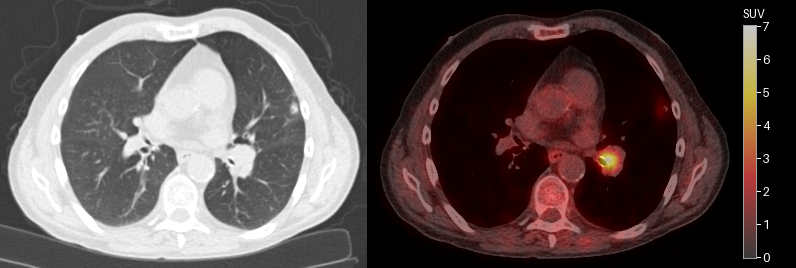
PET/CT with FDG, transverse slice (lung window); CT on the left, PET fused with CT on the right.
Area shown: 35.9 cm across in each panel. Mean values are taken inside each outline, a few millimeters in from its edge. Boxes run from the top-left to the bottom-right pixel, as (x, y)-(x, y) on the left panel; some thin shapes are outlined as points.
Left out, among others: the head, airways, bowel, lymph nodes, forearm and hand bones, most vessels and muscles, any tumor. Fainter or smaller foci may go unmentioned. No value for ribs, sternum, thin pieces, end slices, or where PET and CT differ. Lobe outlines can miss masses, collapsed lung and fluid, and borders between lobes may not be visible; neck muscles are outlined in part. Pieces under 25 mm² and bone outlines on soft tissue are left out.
Thoracic level.
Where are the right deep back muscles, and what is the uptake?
At (133, 231)-(175, 248); SUVmean 1.1.
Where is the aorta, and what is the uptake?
At (163, 89)-(196, 118) and (187, 154)-(213, 182); SUVmean 1.3.
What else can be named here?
Sternum: (163, 24)-(197, 39)
Pulmonary artery: (240, 151)-(253, 172)
Junction of the right ventricular outflow tract and the main pulmonary artery: (194, 68)-(226, 105); SUVmean 1.1
Left lower lobe: (203, 142)-(303, 228); SUVmean 0.4
Right ribs: (70, 62)-(85, 85) and (59, 100)-(65, 115) and (51, 126)-(59, 144) and (56, 160)-(65, 185) and (74, 206)-(102, 232)
Left ribs: (276, 56)-(292, 81) and (300, 102)-(309, 118) and (305, 139)-(312, 156) and (293, 176)-(304, 204) and (240, 225)-(273, 238)
Left deep back muscles: (187, 233)-(229, 250); SUVmean 1.4
Right atrium: (159, 89)-(162, 98)
Left scapula: (311, 160)-(335, 200)
Right upper lobe: (73, 39)-(195, 96); SUVmean 0.3
Right middle lobe: (60, 80)-(155, 145); SUVmean 0.4
Left upper lobe: (197, 31)-(304, 151); SUVmean 0.4
Right lower lobe: (60, 139)-(176, 227); SUVmean 0.5
Right scapula: (32, 169)-(60, 210)
Vertebrae (parts of two levels): (155, 176)-(210, 233) and (178, 234)-(183, 246); SUVmean 2.1
There is a focus of increased uptake in the chest, left of the midline, next to the left lower lobe and the pulmonary artery (peak SUV 6.4 in this picture), at (226, 150)-(245, 172).